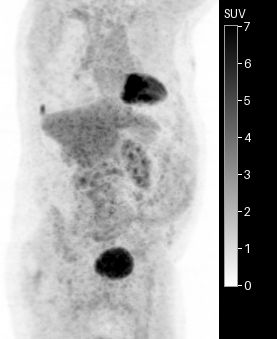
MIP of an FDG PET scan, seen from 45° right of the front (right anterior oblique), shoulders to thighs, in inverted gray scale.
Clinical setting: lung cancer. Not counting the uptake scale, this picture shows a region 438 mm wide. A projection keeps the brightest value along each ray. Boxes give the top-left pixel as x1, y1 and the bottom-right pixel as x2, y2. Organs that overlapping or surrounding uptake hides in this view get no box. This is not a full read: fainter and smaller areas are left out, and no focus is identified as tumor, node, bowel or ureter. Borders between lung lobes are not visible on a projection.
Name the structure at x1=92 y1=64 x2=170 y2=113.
Heart, peak above SUV 7, the top of the scale.
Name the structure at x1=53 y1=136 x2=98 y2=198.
Right kidney, peak SUV 5.1 in this picture.
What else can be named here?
Left kidney: x1=115 y1=134 x2=155 y2=198; peak SUV 5.3 in this picture
Urinary bladder: x1=92 y1=247 x2=135 y2=285; peak above SUV 7, the top of the scale
Liver: x1=39 y1=100 x2=139 y2=165; projected value about SUV 3.3